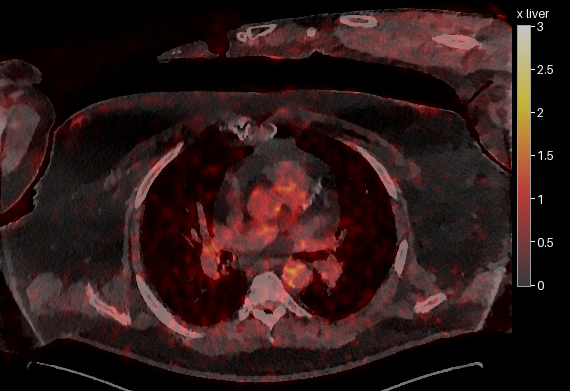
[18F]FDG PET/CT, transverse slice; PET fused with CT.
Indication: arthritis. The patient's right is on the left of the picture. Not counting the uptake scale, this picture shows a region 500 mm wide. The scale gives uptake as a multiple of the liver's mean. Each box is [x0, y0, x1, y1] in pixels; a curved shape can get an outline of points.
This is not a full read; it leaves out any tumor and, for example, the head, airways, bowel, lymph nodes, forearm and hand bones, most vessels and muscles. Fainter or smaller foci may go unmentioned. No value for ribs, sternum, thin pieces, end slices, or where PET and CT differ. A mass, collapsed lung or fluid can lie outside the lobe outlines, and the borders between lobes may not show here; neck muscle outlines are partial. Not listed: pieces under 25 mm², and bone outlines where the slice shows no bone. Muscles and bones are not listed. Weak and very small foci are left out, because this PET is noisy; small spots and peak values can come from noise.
Thoracic level.
| Structure | Location | Uptake |
|---|---|---|
| left lower lobe | [301, 256, 392, 319] | mean uptake 0.2 times the liver's |
| right lower lobe | [141, 236, 246, 325] | mean uptake 0.2 times the liver's |
| right middle lobe | [143, 156, 225, 253] | mean uptake 0.3 times the liver's |
| left upper lobe | [298, 136, 397, 265] | mean uptake 0.2 times the liver's |
| right upper lobe | [178, 145, 252, 166] | - |
| right atrium | [229, 180, 240, 200] | - |
| aorta | [247, 188, 283, 221] and [282, 262, 312, 288] | mean uptake 1.0 times the liver's |
| main pulmonary artery | [263, 158, 311, 205] | mean uptake 0.6 times the liver's |
| pulmonary artery | [224, 227, 276, 250] | - |